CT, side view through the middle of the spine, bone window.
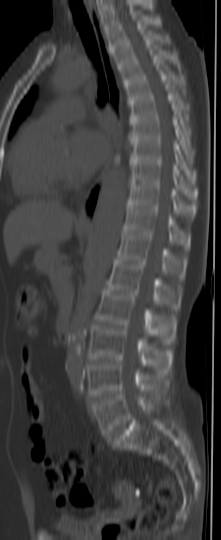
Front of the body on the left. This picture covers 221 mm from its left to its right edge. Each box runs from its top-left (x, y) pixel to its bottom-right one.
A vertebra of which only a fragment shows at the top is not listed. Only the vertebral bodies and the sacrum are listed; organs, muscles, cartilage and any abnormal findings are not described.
[{"structure": "C7", "location": "(98, 0) to (112, 9) (only partly shown)"}, {"structure": "T1", "location": "(102, 14) to (117, 25)"}, {"structure": "T2", "location": "(108, 30) to (125, 45)"}, {"structure": "T3", "location": "(113, 48) to (132, 64)"}, {"structure": "T4", "location": "(121, 65) to (142, 81)"}, {"structure": "T5", "location": "(127, 80) to (149, 99)"}, {"structure": "T6", "location": "(131, 100) to (155, 119)"}, {"structure": "T7", "location": "(132, 120) to (159, 139)"}, {"structure": "T8", "location": "(133, 140) to (160, 159)"}, {"structure": "T9", "location": "(132, 165) to (159, 181)"}, {"structure": "T10", "location": "(130, 185) to (158, 205)"}, {"structure": "T11", "location": "(125, 210) to (155, 234)"}, {"structure": "T12", "location": "(119, 235) to (149, 261)"}, {"structure": "L1", "location": "(109, 265) to (142, 291)"}, {"structure": "L2", "location": "(97, 293) to (131, 324)"}, {"structure": "L3", "location": "(89, 328) to (125, 356)"}, {"structure": "L4", "location": "(88, 365) to (122, 394)"}, {"structure": "L5", "location": "(95, 399) to (129, 430)"}, {"structure": "sacrum and coccyx", "location": "(113, 420) to (198, 529)"}]